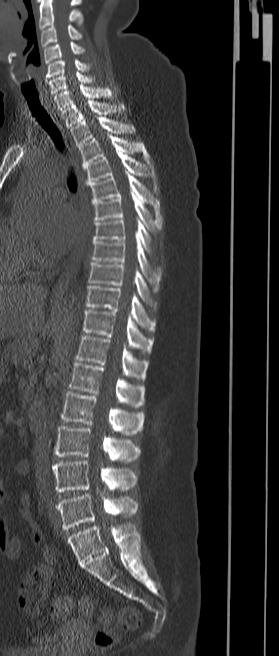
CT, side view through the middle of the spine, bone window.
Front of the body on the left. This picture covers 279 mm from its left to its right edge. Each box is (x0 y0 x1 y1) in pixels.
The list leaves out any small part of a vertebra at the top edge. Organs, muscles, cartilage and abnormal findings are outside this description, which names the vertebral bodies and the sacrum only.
Vertebral levels from the top down:
C2: (39 0 53 29) (only partly shown)
C3: (41 29 56 43)
C4: (45 47 59 59)
C5: (48 61 63 75)
C6: (50 77 65 91)
C7: (55 94 70 106)
T1: (62 108 81 125)
T2: (71 123 90 144)
T3: (80 142 101 163)
T4: (86 160 110 179)
T5: (92 180 117 200)
T6: (95 199 122 219)
T7: (96 223 124 239)
T8: (93 241 125 261)
T9: (90 265 123 285)
T10: (87 286 119 308)
T11: (84 312 114 334)
T12: (77 337 108 362)
L1: (71 363 101 392)
L2: (62 396 95 423)
L3: (55 426 90 456)
L4: (53 462 88 491)
L5: (59 497 93 527)
Sacrum and coccyx: (68 527 165 636)